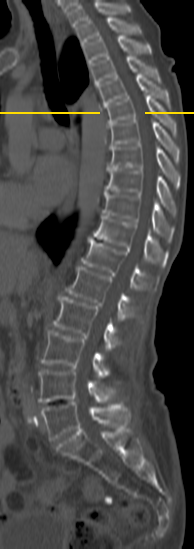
Sagittal CT along the spine; the yellow line, broken over the vertebra, marks the level of the next picture.
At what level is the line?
The line crosses the T6 vertebral body.
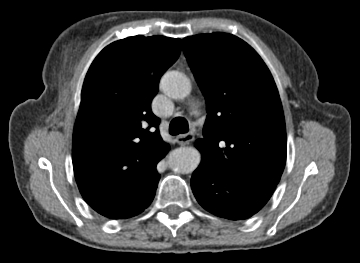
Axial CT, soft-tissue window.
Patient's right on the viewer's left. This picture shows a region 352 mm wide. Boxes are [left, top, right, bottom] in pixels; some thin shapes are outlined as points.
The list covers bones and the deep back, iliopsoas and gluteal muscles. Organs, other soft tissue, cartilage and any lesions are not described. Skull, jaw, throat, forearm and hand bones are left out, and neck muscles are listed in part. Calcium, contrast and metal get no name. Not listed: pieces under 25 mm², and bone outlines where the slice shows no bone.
Anatomy:
- T6 vertebra: [157, 176, 190, 207] and [156, 214, 193, 235]
- Part of T7: [180, 211, 189, 216]
- Left 3rd rib: [253, 42, 281, 95]
- Left 4th rib: [287, 136, 293, 172]
- Left 5th rib: [271, 185, 284, 209]
- Left 6th rib: [239, 217, 259, 230]
- Left 7th rib: [193, 210, 205, 217]
- Right 3rd rib: [74, 46, 102, 110]
- Right 4th rib: [66, 157, 72, 184]
- Right 5th rib: [76, 199, 92, 218]
- Right 6th rib: [103, 220, 119, 232]
- Right 7th rib: [142, 204, 157, 219]
- Sternum: [160, 23, 190, 37]
- Left scapula: outline 312,162 316,166 316,173 306,177 301,185 298,199 278,220 275,231 272,234 268,233 278,217 296,198 305,169
- Right scapula: outline 40,158 49,161 53,184 65,204 80,220 80,225 52,188 49,172 38,163
- Left deep back muscles: [179, 222, 210, 238]
- Right deep back muscles: [137, 223, 169, 241]